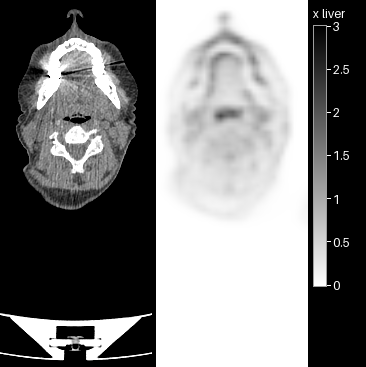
18F-FDG PET/CT, axial slice; CT on the left, PET in inverted gray scale on the right.
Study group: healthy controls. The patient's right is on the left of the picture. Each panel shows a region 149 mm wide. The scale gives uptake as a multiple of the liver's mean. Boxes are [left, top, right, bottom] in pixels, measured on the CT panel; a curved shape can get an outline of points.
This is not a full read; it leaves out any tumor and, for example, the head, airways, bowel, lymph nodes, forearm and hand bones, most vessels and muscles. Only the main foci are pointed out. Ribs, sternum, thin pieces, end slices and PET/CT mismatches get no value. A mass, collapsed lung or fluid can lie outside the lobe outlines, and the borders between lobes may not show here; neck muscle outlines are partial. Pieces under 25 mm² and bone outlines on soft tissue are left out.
Level of the middle cervical spine.
The cervical vertebrae (parts of two levels) are at [67, 126, 96, 142] and [91, 137, 102, 148] and [50, 137, 70, 160] and [85, 141, 101, 157] and [71, 157, 86, 171].
Focal uptake at the level of the middle of the neck, near the midline, in front of the spine, at [59, 110, 83, 119]: up to 2.1 x liver.